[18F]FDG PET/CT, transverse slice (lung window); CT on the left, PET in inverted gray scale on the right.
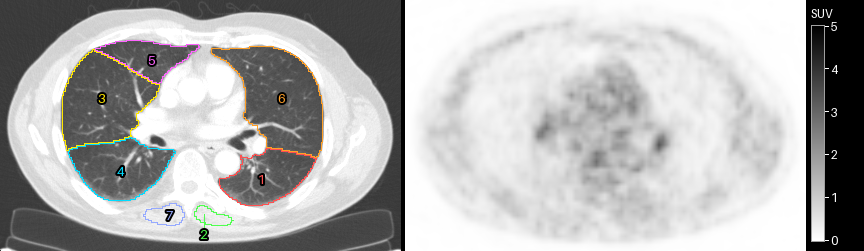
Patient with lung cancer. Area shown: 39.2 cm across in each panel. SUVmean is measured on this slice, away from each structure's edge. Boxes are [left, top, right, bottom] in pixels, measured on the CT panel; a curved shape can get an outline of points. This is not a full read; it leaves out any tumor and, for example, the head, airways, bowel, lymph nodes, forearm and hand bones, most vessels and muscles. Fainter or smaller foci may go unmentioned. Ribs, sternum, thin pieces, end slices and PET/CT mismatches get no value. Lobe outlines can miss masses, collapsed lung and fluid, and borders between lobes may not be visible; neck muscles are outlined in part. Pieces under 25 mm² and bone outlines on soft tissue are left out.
Chest.
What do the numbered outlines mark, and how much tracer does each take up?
1: left lower lobe, SUVmean about 0.6
2: left deep back muscles, SUVmean about 0.9
3: right middle lobe, SUVmean about 0.4
4: right lower lobe, SUVmean about 0.6
5: right upper lobe, SUVmean about 0.3
6: left upper lobe, SUVmean about 0.4
7: right deep back muscles, SUVmean about 0.8
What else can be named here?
Right atrium: [160, 71, 178, 91]
Aorta: [179, 78, 204, 103] and [214, 151, 239, 174]; SUVmean about 1.4
Main pulmonary artery: [205, 63, 233, 97]; SUVmean about 1.6
Pulmonary artery: [140, 123, 168, 136] and [254, 138, 265, 153]
Left scapula: outline 361,127 364,129 362,140 351,149 345,164 336,172 330,173 334,167 343,161 350,145 351,136
Right scapula: [30, 126, 46, 152]
Sternum: [181, 30, 217, 43]
Vertebrae (parts of two levels): outline 188,149 198,152 204,160 205,188 216,195 224,210 217,211 201,199 191,204 179,199 159,202 176,190 174,164 180,152 and [185, 203, 193, 214]; SUVmean about 1.6
Right ribs: [89, 31, 133, 48] and [54, 71, 67, 103] and [52, 128, 65, 163] and outline 74,180 119,213 103,213 89,204 72,184
Left ribs: outline 262,37 284,41 307,55 315,63 321,82 301,57 278,45 271,43 266,45 and [323, 121, 332, 167] and outline 209,176 229,199 242,206 259,209 264,214 261,217 251,217 229,211 217,194 208,187 and [286, 181, 315, 208]